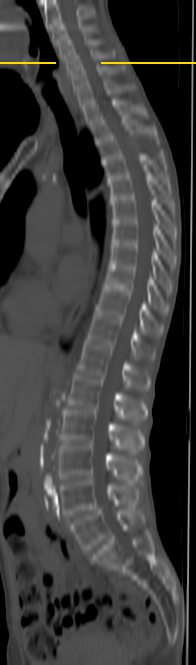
Sagittal CT along the spine; the yellow line, broken over the vertebra, marks the level of the next picture.
The slice is at C5.
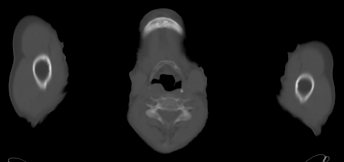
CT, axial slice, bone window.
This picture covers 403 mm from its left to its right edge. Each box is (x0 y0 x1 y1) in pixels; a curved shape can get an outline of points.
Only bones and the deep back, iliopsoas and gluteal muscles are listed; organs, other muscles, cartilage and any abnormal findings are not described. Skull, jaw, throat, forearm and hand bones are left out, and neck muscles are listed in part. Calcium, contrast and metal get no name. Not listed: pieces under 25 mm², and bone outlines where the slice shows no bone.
The C5 vertebra is at (146 97 191 123). Left humerus: (295 72 314 103). Right humerus: (32 52 51 89). Left deep back muscles (part) at (176 132 180 137).